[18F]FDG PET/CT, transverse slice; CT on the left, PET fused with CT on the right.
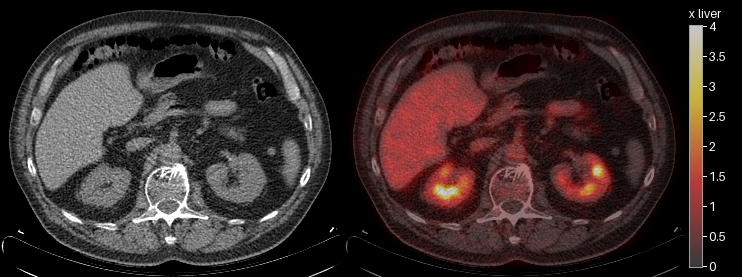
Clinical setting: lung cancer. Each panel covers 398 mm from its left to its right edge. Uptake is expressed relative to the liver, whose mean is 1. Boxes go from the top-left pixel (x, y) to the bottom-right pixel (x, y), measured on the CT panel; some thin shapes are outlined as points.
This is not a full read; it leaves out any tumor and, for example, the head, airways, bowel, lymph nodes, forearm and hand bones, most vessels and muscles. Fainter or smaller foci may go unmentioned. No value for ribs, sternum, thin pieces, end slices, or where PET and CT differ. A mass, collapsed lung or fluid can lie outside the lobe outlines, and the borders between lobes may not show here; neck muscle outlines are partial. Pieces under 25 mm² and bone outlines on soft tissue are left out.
The slice passes through the abdomen.
Structures:
Left kidney: (206, 153) to (265, 202); about 1.5 x liver
Right kidney: (81, 165) to (131, 206); about 2.0 x liver
Liver: (35, 62) to (141, 189) and (136, 71) to (149, 88); here 1.1 times the whole liver's mean
Pancreas: (154, 92) to (176, 110) and (222, 126) to (244, 141)
Spleen: (282, 140) to (300, 186)
Stomach with its contents: (150, 53) to (204, 92); about 0.3 x liver
Aorta: (160, 142) to (181, 160); about 0.8 x liver
IVC: (125, 137) to (149, 151)
Portal or splenic vein: (143, 108) to (187, 125) and (204, 116) to (208, 123)
Left paraspinal muscles: (176, 220) to (237, 250); about 0.2 x liver
Right paraspinal muscles: (98, 224) to (164, 250); about 0.3 x liver
Left psoas muscle: (194, 189) to (200, 203)
Right psoas muscle: (137, 194) to (144, 207)
Vertebrae (parts of two levels): (133, 165) to (206, 225) and (166, 237) to (173, 242); about 0.5 x liver
Right ribs: (31, 113) to (36, 122) and (28, 158) to (34, 174) and (62, 211) to (80, 222) and (95, 224) to (114, 229)
Left ribs: (306, 119) to (311, 128) and (301, 168) to (310, 185) and (261, 211) to (277, 221) and (230, 220) to (244, 223)
Increased uptake in or close to the left kidney lies at (236, 184) to (249, 193) and (248, 164) to (258, 177); highest among them: peak above the display maximum of 4 x liver. On PET there is increased uptake at (89, 184) to (115, 199) and (98, 169) to (102, 173), in or next to the right kidney (brightest of these: peak above the display maximum of 4 x liver).